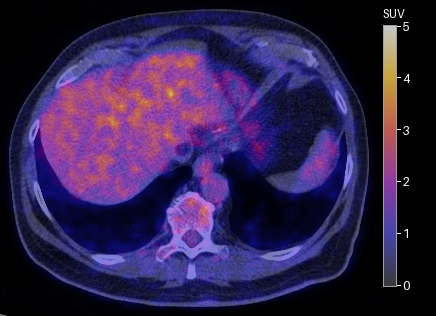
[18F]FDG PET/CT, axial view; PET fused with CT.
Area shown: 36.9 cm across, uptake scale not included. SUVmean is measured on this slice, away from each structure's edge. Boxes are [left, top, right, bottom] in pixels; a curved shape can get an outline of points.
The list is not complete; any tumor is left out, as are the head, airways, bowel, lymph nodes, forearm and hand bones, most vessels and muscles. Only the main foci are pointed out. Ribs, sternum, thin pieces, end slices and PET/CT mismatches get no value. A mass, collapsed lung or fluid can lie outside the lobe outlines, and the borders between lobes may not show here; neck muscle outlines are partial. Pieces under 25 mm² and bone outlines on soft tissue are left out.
Lower chest and upper abdomen.
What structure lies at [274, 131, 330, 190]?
Spleen, SUVmean about 1.4, below the liver.
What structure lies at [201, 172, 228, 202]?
Aorta, SUVmean about 1.6, below the liver.
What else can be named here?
Right lower lobe: outline 37,137 46,162 63,188 78,200 92,205 114,206 128,202 155,178 183,166 190,169 190,177 171,195 162,222 148,241 133,250 94,250 75,241 47,207 38,177; SUVmean about 0.5, well below the liver
Right deep back muscles: [129, 257, 185, 281]; SUVmean about 0.9
Left deep back muscles: [197, 255, 262, 281]; SUVmean about 0.8
Left ribs: [335, 91, 347, 113] and [343, 155, 351, 190] and [260, 248, 299, 259]
Liver: [40, 40, 231, 204]; SUVmean about 2.2
Stomach: [229, 77, 247, 101]
Inferior vena cava: [166, 148, 188, 162]
Vertebrae (parts of two levels): [155, 192, 228, 261] and [188, 263, 194, 278]; SUVmean about 2.0
Right ribs: [55, 68, 76, 87] and [29, 120, 37, 144] and [35, 183, 51, 219] and [94, 255, 125, 264]
Left lower lobe: [226, 137, 345, 248]; SUVmean about 0.3, well below the liver